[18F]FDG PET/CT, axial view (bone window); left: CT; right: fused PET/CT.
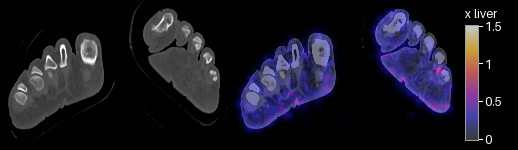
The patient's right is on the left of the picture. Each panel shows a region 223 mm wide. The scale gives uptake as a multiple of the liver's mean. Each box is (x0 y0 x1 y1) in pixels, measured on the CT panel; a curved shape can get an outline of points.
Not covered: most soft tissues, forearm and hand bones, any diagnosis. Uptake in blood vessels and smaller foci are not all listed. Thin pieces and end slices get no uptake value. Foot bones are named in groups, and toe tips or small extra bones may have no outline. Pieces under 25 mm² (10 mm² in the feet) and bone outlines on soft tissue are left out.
The slice passes through the ankles or feet.
Right metatarsal bones: (30 69 54 89) and (15 89 26 103). The left toe bones are at (153 14 172 31) and (193 35 201 49) and (205 50 212 63) and (182 24 189 36) and (210 69 216 80). The right toe bones are at (81 38 97 71) and (45 43 67 68) and (31 66 43 72) and (18 83 26 89).